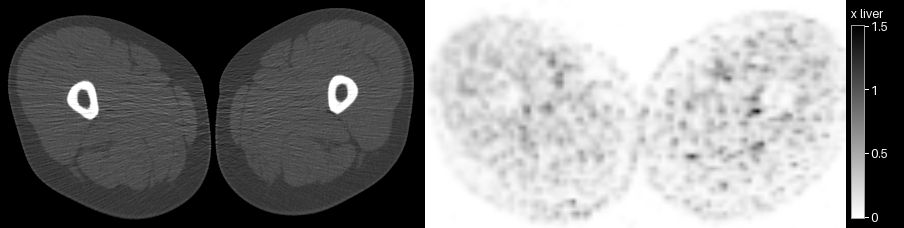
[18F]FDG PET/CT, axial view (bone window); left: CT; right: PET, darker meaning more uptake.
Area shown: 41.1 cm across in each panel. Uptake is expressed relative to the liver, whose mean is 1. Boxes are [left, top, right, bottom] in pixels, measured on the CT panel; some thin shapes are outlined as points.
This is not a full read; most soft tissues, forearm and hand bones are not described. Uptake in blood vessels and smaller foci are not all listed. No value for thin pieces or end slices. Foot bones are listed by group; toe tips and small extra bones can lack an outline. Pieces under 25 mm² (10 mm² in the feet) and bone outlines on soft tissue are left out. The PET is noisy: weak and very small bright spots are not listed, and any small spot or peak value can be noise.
Thigh level.
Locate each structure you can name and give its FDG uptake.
Structures:
Left femur: [327, 74, 358, 114]; mean uptake 0.2 times the liver's
Right femur: [66, 79, 99, 120]; mean uptake 0.1 times the liver's